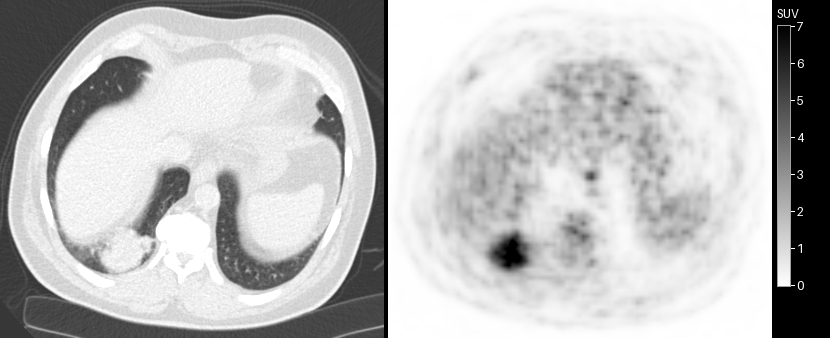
18F-FDG PET/CT, transverse slice (lung window); CT on the left, PET in inverted gray scale on the right.
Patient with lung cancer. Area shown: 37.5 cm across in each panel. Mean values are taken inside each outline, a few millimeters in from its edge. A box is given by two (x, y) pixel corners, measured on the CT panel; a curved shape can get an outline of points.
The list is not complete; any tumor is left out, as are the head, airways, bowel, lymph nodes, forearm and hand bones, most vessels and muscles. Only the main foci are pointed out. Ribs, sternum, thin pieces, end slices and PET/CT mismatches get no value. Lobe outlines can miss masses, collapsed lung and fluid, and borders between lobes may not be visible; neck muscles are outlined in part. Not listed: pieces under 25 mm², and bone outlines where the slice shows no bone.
Level of the lung bases and upper abdomen.
[{"structure": "liver", "location": "(58, 58)-(251, 236)", "uptake": "SUVmean about 2.0"}, {"structure": "left lower lobe", "location": "outline (223, 168) (235, 169) (240, 174) (240, 227) (249, 243) (265, 249) (250, 244) (248, 248) (253, 254) (267, 259) (283, 259) (305, 248) (323, 232) (306, 264) (288, 281) (265, 290) (250, 290) (230, 281) (221, 270) (216, 256) (216, 217) (221, 201) (216, 175) and (333, 140)-(343, 185)", "uptake": "SUVmean about 0.4"}, {"structure": "right lower lobe", "location": "outline (83, 123) (66, 146) (55, 171) (55, 210) (66, 236) (85, 245) (88, 259) (96, 271) (81, 264) (59, 238) (47, 193) (47, 158) (53, 134) and (144, 166)-(189, 214)", "uptake": "SUVmean about 0.5"}, {"structure": "right middle lobe", "location": "(55, 55)-(151, 131)", "uptake": "SUVmean about 0.3"}, {"structure": "left upper lobe", "location": "(313, 94)-(345, 141)", "uptake": "SUVmean about 0.4"}, {"structure": "spleen", "location": "(249, 183)-(323, 245)", "uptake": "SUVmean about 2.0"}, {"structure": "stomach", "location": "(249, 143)-(283, 187)"}, {"structure": "aorta", "location": "(195, 183)-(219, 210)", "uptake": "SUVmean about 1.2"}, {"structure": "inferior vena cava", "location": "(158, 135)-(192, 162)", "uptake": "SUVmean about 1.4"}, {"structure": "left deep back muscles", "location": "(184, 275)-(233, 313)", "uptake": "SUVmean about 0.8"}, {"structure": "right deep back muscles", "location": "(118, 268)-(174, 303)", "uptake": "SUVmean about 1.1"}, {"structure": "vertebrae (parts of two levels)", "location": "(156, 214)-(208, 265) and (164, 260)-(202, 282)", "uptake": "SUVmean about 2.4"}, {"structure": "right ribs", "location": "(69, 63)-(95, 90) and (41, 129)-(51, 156) and (41, 189)-(52, 225) and (148, 246)-(165, 268) and (79, 266)-(112, 285)"}, {"structure": "left ribs", "location": "(326, 88)-(343, 113) and (346, 149)-(351, 174) and (321, 209)-(339, 248) and (203, 249)-(222, 283) and (238, 291)-(279, 304)"}]
Focal uptake in the lower chest or upper abdomen, right of the midline, at (103, 233)-(139, 270): peak over SUV 7, where the scale ends.